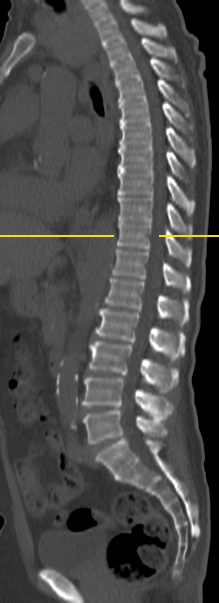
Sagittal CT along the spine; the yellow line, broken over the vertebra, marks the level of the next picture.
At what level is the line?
Level: T11.
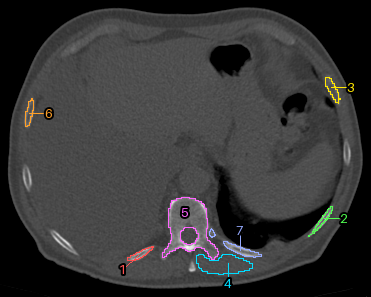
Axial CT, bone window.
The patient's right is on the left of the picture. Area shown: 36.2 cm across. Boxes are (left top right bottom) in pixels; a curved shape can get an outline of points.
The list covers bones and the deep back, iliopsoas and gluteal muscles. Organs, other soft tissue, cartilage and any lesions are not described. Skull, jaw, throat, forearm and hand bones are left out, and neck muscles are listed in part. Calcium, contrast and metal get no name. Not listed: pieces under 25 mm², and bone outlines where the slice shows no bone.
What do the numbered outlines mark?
1: right 11th rib
2: left 10th rib
3: left 8th rib
4: left deep back muscles
5: T11 vertebra
6: right 8th rib
7: left 11th rib
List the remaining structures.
Part of T10: (188 261 195 271)
Left 9th rib: (344 138 349 163)
Right 9th rib: (22 164 30 190)
Right 10th rib: (50 229 77 254)
Right deep back muscles: (130 252 186 274)